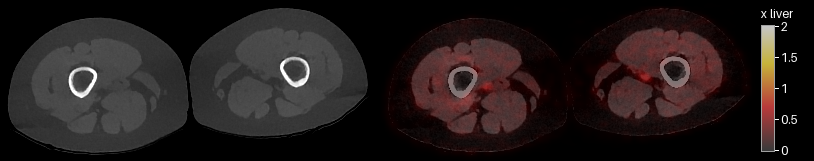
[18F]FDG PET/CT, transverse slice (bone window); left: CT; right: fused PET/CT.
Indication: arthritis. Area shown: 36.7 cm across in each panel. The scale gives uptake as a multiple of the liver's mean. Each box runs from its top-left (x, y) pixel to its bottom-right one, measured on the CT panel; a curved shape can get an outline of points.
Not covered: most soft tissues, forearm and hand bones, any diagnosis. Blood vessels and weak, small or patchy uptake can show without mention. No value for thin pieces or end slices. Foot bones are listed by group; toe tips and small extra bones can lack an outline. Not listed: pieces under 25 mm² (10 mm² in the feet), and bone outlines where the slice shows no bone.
Thighs.
| Structure | Location | Uptake |
|---|---|---|
| left femur | (280, 56) to (310, 87) | mean uptake 0.1 times the liver's |
| right femur | (68, 65) to (96, 98) | mean uptake 0.1 times the liver's |